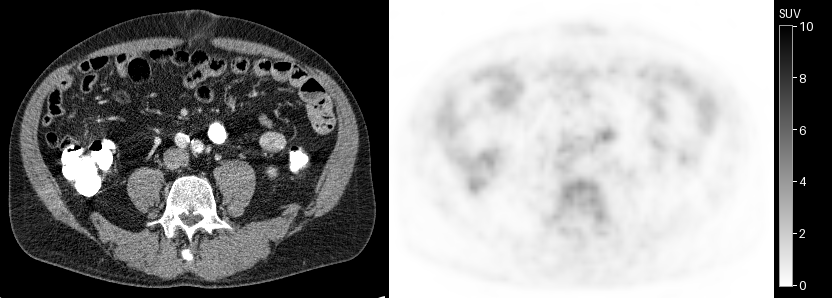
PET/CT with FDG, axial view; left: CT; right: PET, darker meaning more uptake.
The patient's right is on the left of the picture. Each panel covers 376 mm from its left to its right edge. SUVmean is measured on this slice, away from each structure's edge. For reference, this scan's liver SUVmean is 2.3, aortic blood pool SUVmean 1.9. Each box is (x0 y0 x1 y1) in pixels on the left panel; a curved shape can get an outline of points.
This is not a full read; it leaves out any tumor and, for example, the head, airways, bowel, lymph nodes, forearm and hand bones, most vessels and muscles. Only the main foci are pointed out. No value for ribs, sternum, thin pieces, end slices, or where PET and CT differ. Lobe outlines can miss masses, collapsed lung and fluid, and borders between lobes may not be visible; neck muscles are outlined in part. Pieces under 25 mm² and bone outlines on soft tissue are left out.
Abdominal level.
| Structure | Location | Uptake |
|---|---|---|
| left kidney | (269 168 275 175) | - |
| left common iliac artery | (192 140 203 153) | - |
| right common iliac artery | (175 133 188 147) | - |
| IVC | (164 150 183 167) | - |
| left paraspinal muscles | (196 231 266 276) | mean SUV 0.8 |
| right paraspinal muscles | (116 233 183 275) | mean SUV 0.7 |
| left psoas muscle | (215 160 252 215) | mean SUV 0.9 |
| right psoas muscle | (129 168 163 212) | mean SUV 0.7 |
| vertebrae (parts of two levels) | (147 176 228 238) and (183 250 189 258) | mean SUV 2.9 |